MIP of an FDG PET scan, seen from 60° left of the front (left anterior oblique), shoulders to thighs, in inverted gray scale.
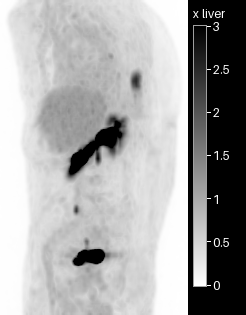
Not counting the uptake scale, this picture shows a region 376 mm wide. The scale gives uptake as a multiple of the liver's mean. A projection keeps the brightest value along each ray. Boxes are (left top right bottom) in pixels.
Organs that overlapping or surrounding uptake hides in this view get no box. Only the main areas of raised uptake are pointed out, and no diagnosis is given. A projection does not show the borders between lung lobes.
Organs that stand out:
- Liver: (36 83 110 160); projected value about 1.1 x the liver's mean
- Spleen: (107 92 144 128); projected value about 0.8 x the liver's mean
- Left kidney: (96 114 132 168); peak above 3 times the liver's mean, the top of the scale
- Right kidney: (64 134 103 185); peak above 3 times the liver's mean, the top of the scale
- Urinary bladder: (67 249 106 268); peak above 3 times the liver's mean, the top of the scale
A focus of increased uptake lies in the left lung field, in or next to the left lower lobe, at (129 72 141 90); peak uptake 2.5 times the liver's mean.